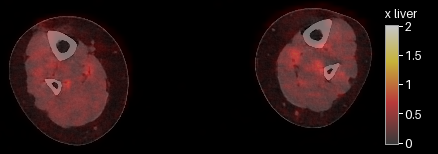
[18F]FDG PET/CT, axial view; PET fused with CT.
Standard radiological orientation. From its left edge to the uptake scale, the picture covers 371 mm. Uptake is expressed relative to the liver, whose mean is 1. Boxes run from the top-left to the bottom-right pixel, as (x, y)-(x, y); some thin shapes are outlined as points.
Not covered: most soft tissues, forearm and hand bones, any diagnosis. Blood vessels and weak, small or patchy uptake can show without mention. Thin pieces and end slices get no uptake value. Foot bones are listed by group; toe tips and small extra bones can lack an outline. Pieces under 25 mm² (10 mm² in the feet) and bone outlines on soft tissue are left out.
The slice passes through the lower legs.
On this slice:
Left fibula: (324, 62)-(338, 80)
Right fibula: (46, 77)-(60, 93)
Left tibia: (304, 18)-(332, 47); mean uptake 0.1 times the liver's
Right tibia: (48, 30)-(76, 60); mean uptake 0.1 times the liver's